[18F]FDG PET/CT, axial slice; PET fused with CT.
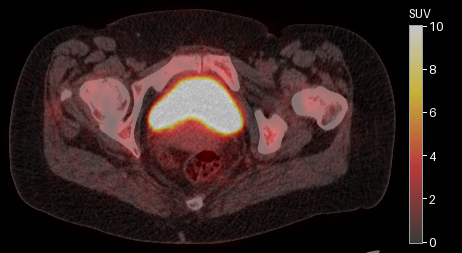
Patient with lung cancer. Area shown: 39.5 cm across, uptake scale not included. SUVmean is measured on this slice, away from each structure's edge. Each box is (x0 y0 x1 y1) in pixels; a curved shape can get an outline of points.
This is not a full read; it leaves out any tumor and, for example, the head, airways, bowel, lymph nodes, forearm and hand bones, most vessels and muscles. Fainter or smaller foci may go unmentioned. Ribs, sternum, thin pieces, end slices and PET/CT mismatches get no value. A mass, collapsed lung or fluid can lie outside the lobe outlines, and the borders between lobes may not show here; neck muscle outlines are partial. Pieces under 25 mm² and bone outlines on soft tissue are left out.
Pelvic level.
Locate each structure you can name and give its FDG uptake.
[{"structure": "urinary bladder", "location": "(152 72 241 132)", "uptake": "peak over SUV 10, where the scale ends"}, {"structure": "right femoral artery", "location": "(127 57 134 64)"}, {"structure": "right femoral vein", "location": "(133 62 143 70)"}, {"structure": "left gluteus maximus", "location": "outline 341,133 347,134 349,146 346,164 335,177 230,212 216,209 219,193 231,182 261,167 314,156", "uptake": "SUVmean about 0.7"}, {"structure": "right gluteus maximus", "location": "outline 50,127 70,147 100,157 113,167 154,185 166,196 166,212 161,215 148,212 56,172 45,153", "uptake": "SUVmean about 0.8"}, {"structure": "right gluteus medius", "location": "(50 73 69 129)"}, {"structure": "right gluteus minimus", "location": "(65 101 77 116)"}, {"structure": "left iliopsoas", "location": "(282 73 306 87)", "uptake": "SUVmean about 0.9"}, {"structure": "right iliopsoas", "location": "(98 56 124 73)", "uptake": "SUVmean about 0.8"}, {"structure": "left ischium", "location": "(255 110 286 153)", "uptake": "SUVmean about 2.2"}, {"structure": "left pubic bone", "location": "(204 54 238 90)", "uptake": "SUVmean about 2.6"}, {"structure": "right hip bone", "location": "outline 178,54 197,54 200,64 197,70 188,70 171,78 160,90 150,87 144,93 134,125 134,141 140,151 136,156 99,127 102,121 126,116 135,104 131,85 160,70", "uptake": "SUVmean about 1.8"}, {"structure": "coccyx or lowest sacrum", "location": "(187 196 201 209)"}, {"structure": "left femur", "location": "(291 86 347 129)", "uptake": "SUVmean about 1.5"}, {"structure": "right femur", "location": "(76 78 129 123) and (61 88 72 100)", "uptake": "SUVmean about 1.4"}]